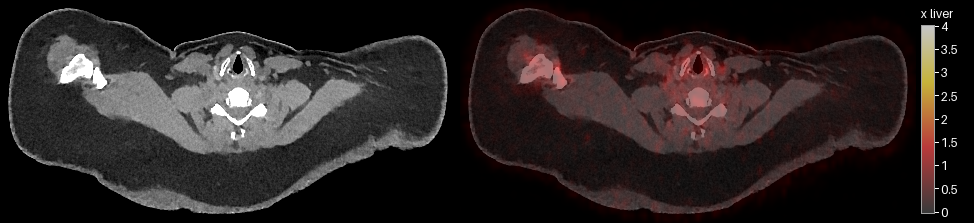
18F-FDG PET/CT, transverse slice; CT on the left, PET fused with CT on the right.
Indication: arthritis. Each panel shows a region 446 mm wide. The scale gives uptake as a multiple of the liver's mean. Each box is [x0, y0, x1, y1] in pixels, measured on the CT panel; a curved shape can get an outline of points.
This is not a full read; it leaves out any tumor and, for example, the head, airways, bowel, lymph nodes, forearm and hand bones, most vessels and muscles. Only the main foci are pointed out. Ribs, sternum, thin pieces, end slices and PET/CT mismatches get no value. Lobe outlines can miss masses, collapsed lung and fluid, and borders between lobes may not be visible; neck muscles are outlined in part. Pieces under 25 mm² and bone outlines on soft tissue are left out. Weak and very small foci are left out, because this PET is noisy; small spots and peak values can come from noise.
The slice passes through the middle of the neck.
| Structure | Location | Uptake |
|---|---|---|
| right thyroid lobe | [213, 63, 218, 79] | - |
| left deep back muscles (part) | [249, 124, 265, 139] | - |
| right clavicle | [93, 66, 111, 88] | - |
| right scapula | [58, 54, 94, 93] | mean uptake 0.7 times the liver's |
| cervical vertebrae (parts of two levels) | [230, 88, 247, 96] and [225, 97, 232, 107] and [245, 99, 252, 107] and outline 262,103 264,115 253,116 240,127 228,121 224,116 217,115 213,110 214,105 223,106 226,115 231,119 243,120 253,108 | - |